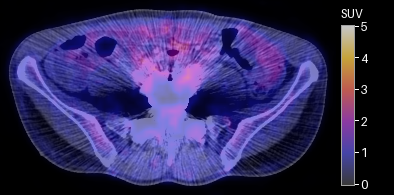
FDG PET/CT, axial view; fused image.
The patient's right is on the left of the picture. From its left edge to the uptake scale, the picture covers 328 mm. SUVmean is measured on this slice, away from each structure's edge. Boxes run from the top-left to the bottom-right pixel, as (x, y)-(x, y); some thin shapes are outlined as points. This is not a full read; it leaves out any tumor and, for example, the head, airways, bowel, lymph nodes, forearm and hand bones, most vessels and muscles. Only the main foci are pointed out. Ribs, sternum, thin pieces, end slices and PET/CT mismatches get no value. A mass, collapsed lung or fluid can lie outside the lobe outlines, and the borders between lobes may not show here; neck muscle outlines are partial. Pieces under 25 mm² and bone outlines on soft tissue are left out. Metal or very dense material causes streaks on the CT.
Pelvis.
Anatomy and uptake:
- Left iliac artery: (190, 65)-(204, 82)
- Right iliac artery: (141, 59)-(152, 69)
- Right iliac vein: (133, 71)-(143, 81)
- Left deep back muscles: (176, 145)-(215, 176); SUVmean about 0.9
- Right deep back muscles: (121, 143)-(163, 176); SUVmean about 0.9
- Left gluteus medius: outline (302, 93) (306, 93) (306, 104) (291, 130) (263, 152) (247, 153) (248, 143); SUVmean about 0.7
- Right gluteus medius: outline (31, 93) (49, 103) (81, 131) (89, 143) (86, 152) (51, 126); SUVmean about 0.6
- Left psoas: (208, 70)-(248, 103); SUVmean about 0.8
- Left iliacus: (247, 91)-(283, 114)
- Right psoas: (86, 65)-(130, 103); SUVmean about 0.8
- Right iliacus: (74, 100)-(85, 108)
- Left ilium: outline (307, 60) (317, 68) (317, 78) (248, 139) (240, 158) (225, 170) (221, 153) (239, 123) (274, 108) (292, 87) (299, 68); SUVmean about 1.1
- Right ilium: outline (25, 56) (35, 60) (41, 79) (54, 96) (68, 107) (95, 117) (117, 153) (109, 167) (102, 163) (84, 131) (69, 116) (19, 78) (19, 63); SUVmean about 1.2
- Sacrum: outline (159, 111) (177, 111) (182, 123) (212, 117) (218, 124) (212, 136) (206, 124) (204, 133) (201, 130) (184, 133) (175, 143) (172, 156) (165, 147) (168, 146) (166, 139) (161, 141) (155, 135) (133, 136) (129, 130) (122, 136) (107, 126) (110, 124) (108, 120) (119, 117) (152, 119); SUVmean about 0.9
- Vertebra: (141, 67)-(197, 98) and (188, 131)-(195, 135)